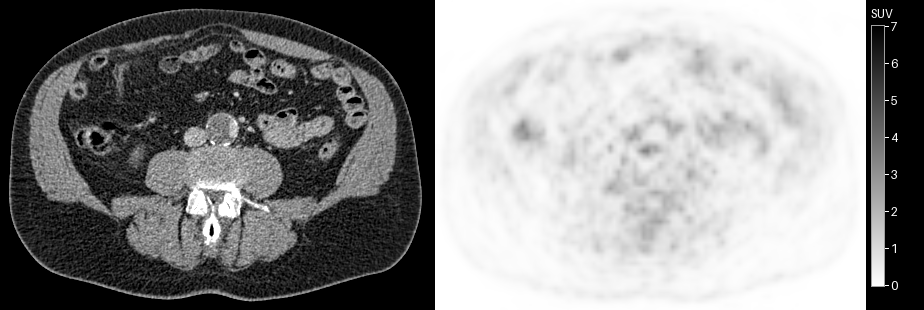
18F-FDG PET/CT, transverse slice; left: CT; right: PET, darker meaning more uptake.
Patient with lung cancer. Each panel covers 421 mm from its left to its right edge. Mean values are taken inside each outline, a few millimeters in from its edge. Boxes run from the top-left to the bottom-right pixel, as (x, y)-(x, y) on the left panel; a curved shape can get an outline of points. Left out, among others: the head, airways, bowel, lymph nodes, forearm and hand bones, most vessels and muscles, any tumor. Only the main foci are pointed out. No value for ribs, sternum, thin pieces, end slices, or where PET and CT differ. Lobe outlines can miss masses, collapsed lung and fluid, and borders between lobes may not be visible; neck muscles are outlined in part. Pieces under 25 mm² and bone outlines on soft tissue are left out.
The slice passes through the abdomen.
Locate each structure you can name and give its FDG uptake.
The right kidney is at (133, 151)-(138, 158). The aorta is at (207, 112)-(238, 142), SUVmean 1.0. Inferior vena cava, (184, 126)-(206, 145), SUVmean 1.9. The left deep back muscles are at (221, 211)-(291, 265), SUVmean 0.8. The right deep back muscles are at (130, 209)-(201, 265), SUVmean 0.8. Left psoas (245, 148)-(280, 196): SUVmean 1.1. Right psoas, (145, 151)-(184, 193), SUVmean 0.8. The vertebrae (parts of two levels) are at outline (203, 180) (234, 182) (247, 200) (268, 209) (244, 201) (234, 216) (224, 200) (226, 190) (199, 187) (203, 198) (189, 212) (189, 194) and (195, 200)-(206, 213) and (219, 202)-(231, 216) and (204, 216)-(212, 237) and (213, 226)-(220, 238), SUVmean 1.6.